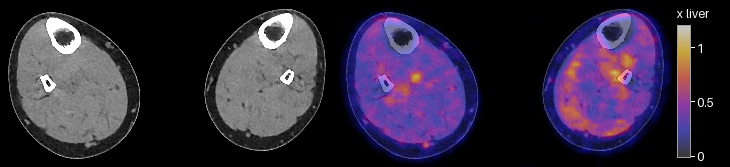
FDG PET/CT, axial slice; left: CT; right: fused PET/CT.
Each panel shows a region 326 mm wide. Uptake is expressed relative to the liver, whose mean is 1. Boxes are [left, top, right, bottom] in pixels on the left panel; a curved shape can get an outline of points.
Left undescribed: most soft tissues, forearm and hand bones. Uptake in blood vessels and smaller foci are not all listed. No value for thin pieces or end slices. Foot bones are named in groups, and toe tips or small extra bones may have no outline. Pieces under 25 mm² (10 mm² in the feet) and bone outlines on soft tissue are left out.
Lower legs.
Left fibula at [280, 70, 294, 84]. The right fibula is at [40, 74, 55, 92]. Left tibia [259, 13, 293, 49]: about 0.1 x liver. Right tibia, [47, 17, 81, 55], about 0.1 x liver.